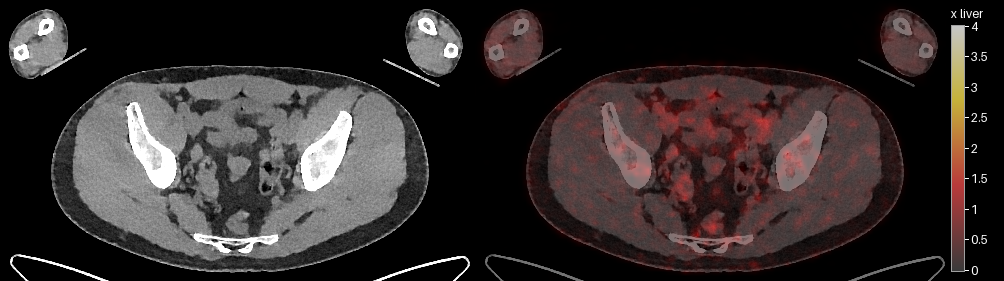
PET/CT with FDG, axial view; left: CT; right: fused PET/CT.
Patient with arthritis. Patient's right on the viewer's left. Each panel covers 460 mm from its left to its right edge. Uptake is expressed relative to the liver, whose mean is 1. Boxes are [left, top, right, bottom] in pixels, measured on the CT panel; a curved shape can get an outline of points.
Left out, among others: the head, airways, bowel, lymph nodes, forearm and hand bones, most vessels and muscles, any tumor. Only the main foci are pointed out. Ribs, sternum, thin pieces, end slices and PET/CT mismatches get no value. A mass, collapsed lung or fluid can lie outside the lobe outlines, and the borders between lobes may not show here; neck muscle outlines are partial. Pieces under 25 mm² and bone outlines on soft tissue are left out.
The slice passes through the pelvis.
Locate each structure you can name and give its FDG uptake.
| Structure | Location | Uptake |
|---|---|---|
| left external iliac artery | [289, 111, 302, 122] | - |
| right external iliac artery | [177, 103, 188, 114] | - |
| left external iliac vein | [283, 121, 295, 143] | - |
| right external iliac vein | [186, 114, 201, 136] | mean uptake 0.7 times the liver's |
| left gluteus maximus | outline 399,171 392,200 375,216 296,253 282,254 277,250 279,241 311,215 326,207 347,203 | mean uptake 0.2 times the liver's |
| right gluteus maximus | outline 83,184 110,187 134,203 165,215 192,238 195,250 187,253 174,250 112,222 88,202 | mean uptake 0.2 times the liver's |
| left gluteus medius | [333, 103, 401, 199] | mean uptake 0.2 times the liver's |
| right gluteus medius | [76, 104, 135, 191] | mean uptake 0.2 times the liver's |
| left gluteus minimus | [336, 109, 362, 182] | mean uptake 0.2 times the liver's |
| right gluteus minimus | outline 114,100 121,100 125,137 147,180 126,165 112,143 109,112 | mean uptake 0.3 times the liver's |
| left iliopsoas | [294, 90, 350, 146] | mean uptake 0.2 times the liver's |
| right iliopsoas | [132, 86, 184, 148] | mean uptake 0.3 times the liver's |
| left ilium | [301, 111, 352, 190] | mean uptake 0.4 times the liver's |
| right ilium | [126, 102, 176, 188] | mean uptake 0.4 times the liver's |
| sacrum | [194, 234, 277, 253] | mean uptake 0.3 times the liver's |